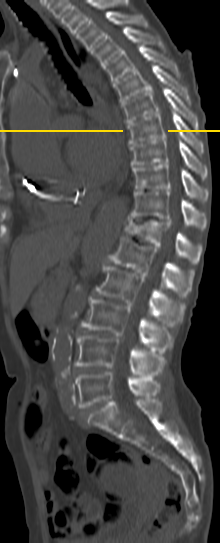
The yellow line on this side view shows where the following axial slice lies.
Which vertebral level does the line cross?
The line crosses the T8 vertebral body.
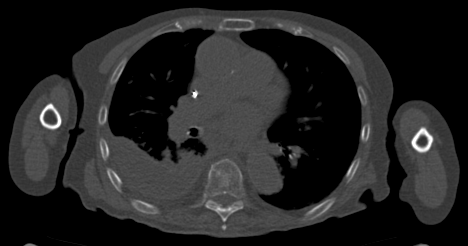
Axial CT, bone window.
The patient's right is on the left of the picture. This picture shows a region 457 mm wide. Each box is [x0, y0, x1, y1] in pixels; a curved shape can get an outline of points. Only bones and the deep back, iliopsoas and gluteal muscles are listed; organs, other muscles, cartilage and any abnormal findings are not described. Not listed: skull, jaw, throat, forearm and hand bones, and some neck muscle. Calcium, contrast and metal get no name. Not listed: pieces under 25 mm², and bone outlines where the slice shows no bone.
[{"structure": "T8 vertebra", "location": "[206, 158, 243, 197] and [206, 201, 242, 220]"}, {"structure": "left 3rd rib", "location": "[302, 32, 311, 36]"}, {"structure": "left 4th rib", "location": "[333, 47, 349, 63]"}, {"structure": "left 5th rib", "location": "[358, 87, 366, 105]"}, {"structure": "left 6th rib", "location": "[361, 124, 369, 142]"}, {"structure": "left 7th rib", "location": "[346, 158, 359, 182]"}, {"structure": "left 8th rib", "location": "[303, 198, 332, 219]"}, {"structure": "right 3rd rib", "location": "[153, 24, 173, 36]"}, {"structure": "right 4th rib", "location": "[110, 61, 125, 83]"}, {"structure": "right 5th rib", "location": "[99, 106, 106, 125]"}, {"structure": "right 6th rib", "location": "[99, 140, 108, 160]"}, {"structure": "right 7th rib", "location": "[107, 169, 122, 191]"}, {"structure": "right 8th rib", "location": "[132, 200, 159, 213]"}, {"structure": "right 9th rib", "location": "[192, 193, 207, 207]"}, {"structure": "sternum", "location": "[220, 18, 254, 30]"}, {"structure": "left humerus", "location": "[411, 126, 433, 153]"}, {"structure": "right humerus", "location": "[39, 103, 61, 130]"}, {"structure": "left deep back muscles", "location": "[230, 214, 272, 228]"}, {"structure": "right deep back muscles", "location": "[180, 212, 219, 228]"}]